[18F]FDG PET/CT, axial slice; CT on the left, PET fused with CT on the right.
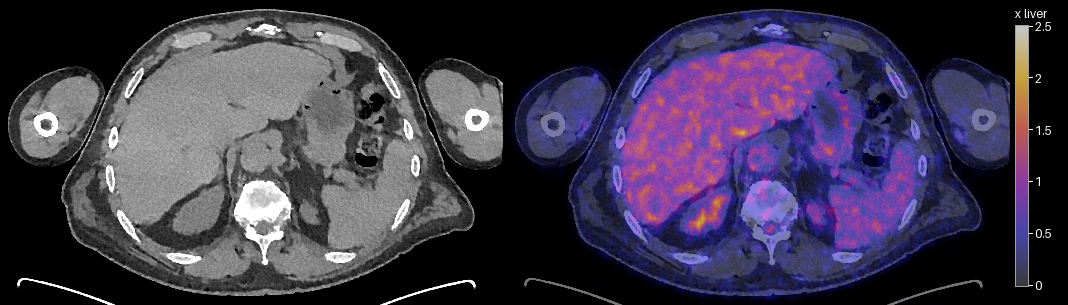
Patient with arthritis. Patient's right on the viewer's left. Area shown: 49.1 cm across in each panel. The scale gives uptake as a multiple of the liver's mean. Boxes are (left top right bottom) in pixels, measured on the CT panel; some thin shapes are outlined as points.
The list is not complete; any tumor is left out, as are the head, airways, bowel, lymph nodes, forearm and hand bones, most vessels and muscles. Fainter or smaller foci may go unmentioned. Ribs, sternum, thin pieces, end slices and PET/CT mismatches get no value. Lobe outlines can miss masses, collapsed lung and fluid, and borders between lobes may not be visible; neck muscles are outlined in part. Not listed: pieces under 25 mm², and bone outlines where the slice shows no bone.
Abdomen.
Anatomy and uptake:
- Left adrenal: (290 154 300 168)
- Right adrenal: (217 153 223 178)
- Left kidney: (299 196 323 227)
- Right kidney: (169 185 223 235); about 1.1 x liver
- Liver: (115 42 331 222); mean uptake on this slice 1.0 times the whole liver's mean
- Pancreas: (335 168 358 188)
- Spleen: (326 142 409 248); about 0.8 x liver
- Stomach with its contents: (301 73 355 162); about 0.6 x liver
- Aorta: (240 140 269 172); about 0.8 x liver
- IVC: (215 133 235 152)
- Portal or splenic vein: (331 172 339 177)
- Left paraspinal muscles: (269 241 325 276); about 0.2 x liver
- Right paraspinal muscles: (197 241 258 274); about 0.2 x liver
- Left humerus: (465 108 489 130); about 0.2 x liver
- Right humerus: (32 111 57 135); about 0.2 x liver
- Sternum: (259 24 276 34)
- Vertebrae (parts of two levels): (234 181 290 220) and (246 224 254 231) and outline 277,231 282,232 282,236 267,244 264,255 267,263 263,263 263,254 259,243 246,237 246,232 264,237; about 0.7 x liver
- Right ribs: (125 69 142 97) and (109 127 116 148) and (106 166 114 191) and (117 211 139 242) and (168 254 201 263)
- Left ribs: (380 67 399 97) and (405 120 411 137) and (411 155 419 176) and (392 200 408 228) and (325 252 353 262)